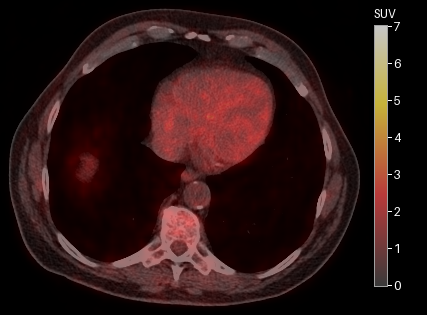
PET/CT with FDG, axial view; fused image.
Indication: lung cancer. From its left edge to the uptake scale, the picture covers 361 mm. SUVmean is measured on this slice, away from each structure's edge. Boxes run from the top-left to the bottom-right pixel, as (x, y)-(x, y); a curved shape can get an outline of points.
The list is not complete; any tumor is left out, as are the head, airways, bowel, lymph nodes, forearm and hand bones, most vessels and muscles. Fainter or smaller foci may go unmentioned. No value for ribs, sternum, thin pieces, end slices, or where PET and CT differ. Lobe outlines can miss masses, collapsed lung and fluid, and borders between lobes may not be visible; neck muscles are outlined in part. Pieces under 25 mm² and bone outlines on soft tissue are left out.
Chest.
On this slice:
- Lower lobe of the left lung: (206, 132)-(323, 271); mean SUV 0.3
- Lower lobe of the right lung: (49, 115)-(183, 261); mean SUV 0.4
- Middle lobe of the right lung: (53, 43)-(194, 128); mean SUV 0.2
- Upper lobe of the left lung: outline (250, 58) (274, 66) (285, 75) (311, 109) (319, 131) (300, 131) (266, 144) (276, 116) (275, 86) (269, 75) (256, 67); mean SUV 0.3
- Heart muscle: outline (253, 77) (268, 83) (274, 91) (275, 116) (271, 130) (262, 147) (242, 164) (220, 167) (215, 160) (234, 157) (245, 151) (263, 130) (269, 114) (269, 92) (260, 84) (252, 84) (236, 94) (219, 121) (208, 129) (202, 144) (198, 139) (198, 126) (227, 91); mean SUV 2.1
- Left atrium: (200, 146)-(212, 161)
- Right atrium: (152, 94)-(194, 156); mean SUV 1.7
- Left ventricle: (203, 85)-(269, 159); mean SUV 1.9
- Right ventricle: (172, 68)-(252, 128); mean SUV 1.5
- Aorta: (183, 182)-(211, 208); mean SUV 1.0
- IVC: (152, 137)-(182, 161)
- Left paraspinal muscles: (181, 268)-(235, 291); mean SUV 0.8
- Right paraspinal muscles: (124, 265)-(171, 287); mean SUV 0.8
- Sternum: (188, 33)-(208, 40)
- Vertebrae (parts of two levels): (143, 206)-(209, 273) and (172, 265)-(182, 278); mean SUV 1.7
- Right ribs: (83, 65)-(90, 73) and (47, 103)-(58, 131) and (43, 168)-(48, 199) and (58, 234)-(97, 267) and outline (156, 238) (158, 238) (158, 242) (152, 246) (140, 261) (123, 266) (115, 264) (148, 246)
- Left ribs: (323, 131)-(331, 161) and (317, 191)-(325, 218) and (199, 243)-(232, 273) and (258, 249)-(299, 278)